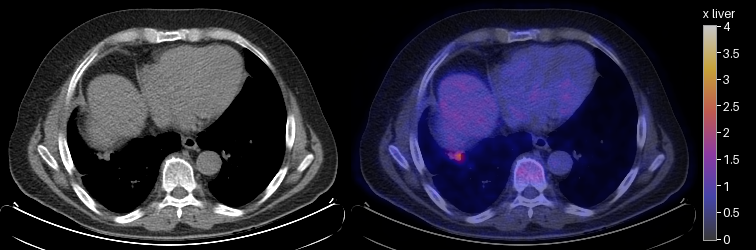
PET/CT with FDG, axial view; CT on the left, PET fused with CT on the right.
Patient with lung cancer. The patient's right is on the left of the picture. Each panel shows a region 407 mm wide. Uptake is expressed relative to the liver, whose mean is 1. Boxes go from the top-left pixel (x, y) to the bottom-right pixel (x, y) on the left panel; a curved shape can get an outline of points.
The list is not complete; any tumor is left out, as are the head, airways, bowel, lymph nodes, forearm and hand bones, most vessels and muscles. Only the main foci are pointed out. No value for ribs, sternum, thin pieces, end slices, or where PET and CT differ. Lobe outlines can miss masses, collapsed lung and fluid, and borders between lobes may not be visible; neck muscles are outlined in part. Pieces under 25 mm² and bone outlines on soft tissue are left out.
Lower chest and upper abdomen.
Anatomy and uptake:
- Liver: (87, 74) to (146, 148); here 1.0 times the whole liver's mean
- Left lower lobe: (197, 80) to (285, 206); mean uptake 0.2 times the liver's
- Right lower lobe: (67, 113) to (179, 212); mean uptake 0.4 times the liver's
- Left upper lobe: (238, 49) to (274, 97)
- Myocardium: outline (218, 47) (230, 48) (239, 55) (244, 77) (230, 106) (216, 119) (206, 121) (202, 117) (219, 107) (234, 85) (237, 76) (234, 58) (224, 52) (214, 55) (202, 66) (196, 79) (180, 98) (176, 90) (196, 61); mean uptake 0.7 times the liver's
- Left atrium: (175, 104) to (198, 128); mean uptake 0.6 times the liver's
- Right atrium: (140, 71) to (174, 126); mean uptake 0.7 times the liver's
- Left ventricle: (181, 53) to (236, 117); mean uptake 0.8 times the liver's
- Right ventricle: (148, 45) to (214, 92); mean uptake 0.7 times the liver's
- Aorta: (197, 150) to (221, 175); mean uptake 0.7 times the liver's
- Left deep back muscles: (183, 207) to (219, 225); mean uptake 0.3 times the liver's
- Right deep back muscles: (144, 207) to (175, 226); mean uptake 0.4 times the liver's
- Left scapula: (299, 156) to (311, 169)
- Right scapula: (38, 146) to (57, 168)
- Sternum: (155, 30) to (184, 41)
- Vertebrae (parts of two levels): (163, 158) to (194, 192) and (155, 195) to (202, 210) and (177, 208) to (181, 216); mean uptake 1.1 times the liver's
- Right ribs: outline (90, 55) (94, 56) (79, 75) (69, 96) (68, 90) (75, 72) and (59, 139) to (73, 173) and (75, 187) to (98, 213) and (117, 209) to (143, 222)
- Left ribs: (238, 39) to (269, 65) and (286, 117) to (294, 147) and outline (284, 169) (286, 170) (279, 184) (267, 198) (261, 201) (266, 195) (267, 187) (280, 170) and (213, 205) to (241, 215)
There is a focus of increased uptake in the chest, right of the midline, next to the right lower lobe (peak uptake 2.5 times the liver's mean), at (106, 154) to (110, 158).